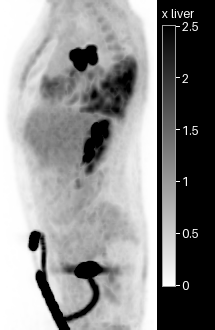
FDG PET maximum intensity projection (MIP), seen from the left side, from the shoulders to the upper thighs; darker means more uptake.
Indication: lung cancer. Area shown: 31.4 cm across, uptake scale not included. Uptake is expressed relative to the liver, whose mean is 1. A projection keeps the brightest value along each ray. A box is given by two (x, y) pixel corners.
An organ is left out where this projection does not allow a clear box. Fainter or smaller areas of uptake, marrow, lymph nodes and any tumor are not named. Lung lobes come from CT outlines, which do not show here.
| Structure | Location | Uptake |
|---|---|---|
| heart | (28, 69)-(93, 113) | peak uptake 1.9 times the liver's mean |
| liver | (21, 104)-(108, 175) | projected value about 1.1 x the liver's mean |
| urinary bladder | (66, 259)-(105, 300) | peak over 2.5 x liver, where the scale ends |
| kidney region | (74, 109)-(120, 180) | peak over 2.5 x liver, where the scale ends |
Increased uptake at the level of the chest covers (80, 57)-(136, 115) (peak over 2.5 x liver, where the scale ends).
Further increased uptake at (34, 269)-(69, 329) (peak over 2.5 x liver, where the scale ends) lies outside the named organs, though on this projection it may overlap them. There is also increased uptake at (27, 232)-(45, 278) and (64, 297)-(98, 323) on this projection (brightest of these: peak over 2.5 x liver, where the scale ends).